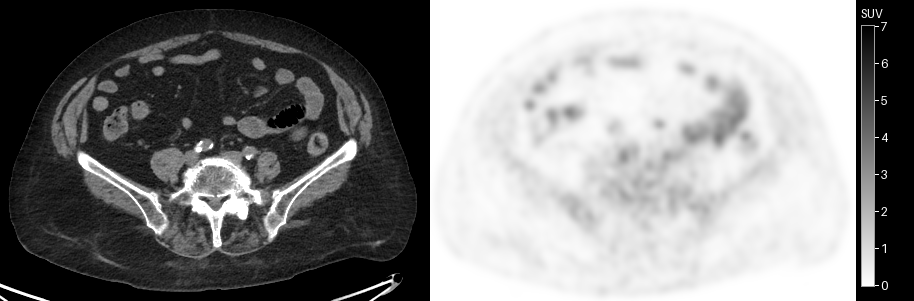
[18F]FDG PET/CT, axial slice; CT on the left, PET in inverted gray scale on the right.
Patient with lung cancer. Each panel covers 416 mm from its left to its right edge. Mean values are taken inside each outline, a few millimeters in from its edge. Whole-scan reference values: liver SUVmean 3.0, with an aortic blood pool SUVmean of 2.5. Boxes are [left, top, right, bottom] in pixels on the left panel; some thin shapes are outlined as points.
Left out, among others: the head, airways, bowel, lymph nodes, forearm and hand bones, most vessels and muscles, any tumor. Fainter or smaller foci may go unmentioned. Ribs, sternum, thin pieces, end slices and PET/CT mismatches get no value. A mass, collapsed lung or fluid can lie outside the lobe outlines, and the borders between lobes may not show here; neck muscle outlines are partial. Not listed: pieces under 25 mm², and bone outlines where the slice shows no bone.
Lower abdomen, at the iliac crests.
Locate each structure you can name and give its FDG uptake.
The left iliac artery is at [242, 147, 257, 159]. The right iliac artery is at [196, 139, 212, 151]. The left iliac vein is at [222, 150, 241, 163]. The right common iliac vein is at [184, 151, 197, 164]. Left deep back muscles [224, 222, 262, 254]: SUVmean 0.6. Right deep back muscles [167, 214, 210, 257]: SUVmean 0.7. The left gluteus medius is at outline 341,165 347,165 349,172 336,190 310,207 291,213 295,201 312,184, SUVmean 0.7. Right gluteus medius outline 83,172 127,196 137,207 139,216 135,217 95,195 83,183: SUVmean 0.8. The left psoas is at [255, 153, 278, 179], SUVmean 0.9. The right psoas is at [152, 150, 183, 180], SUVmean 1.0. Left ilium outline 350,140 356,144 354,155 308,185 293,200 284,223 269,238 264,220 274,202 274,192 287,189 314,171: SUVmean 1.3. The right ilium is at outline 80,152 124,181 154,195 166,219 166,226 160,234 148,226 140,208 125,192 79,163, SUVmean 1.3. Vertebra [171, 159, 259, 246]: SUVmean 1.6.